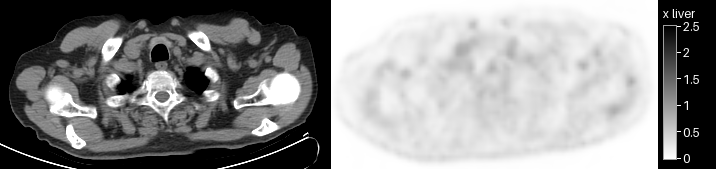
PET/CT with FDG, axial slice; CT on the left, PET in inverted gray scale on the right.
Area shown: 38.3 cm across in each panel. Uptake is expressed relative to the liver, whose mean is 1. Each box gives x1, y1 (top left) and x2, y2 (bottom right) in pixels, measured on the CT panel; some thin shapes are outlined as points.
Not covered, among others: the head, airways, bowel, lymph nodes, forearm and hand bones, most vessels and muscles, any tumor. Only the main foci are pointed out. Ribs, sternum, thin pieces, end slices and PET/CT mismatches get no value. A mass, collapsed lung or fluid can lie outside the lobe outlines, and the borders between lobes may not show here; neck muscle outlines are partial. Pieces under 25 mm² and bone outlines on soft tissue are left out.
Level of the thoracic inlet.
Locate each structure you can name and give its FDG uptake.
Anatomy and uptake:
Upper lobe of the left lung: x1=187 y1=69 x2=207 y2=91
Upper lobe of the right lung: x1=119 y1=83 x2=129 y2=91
Left lobe of the thyroid: x1=158 y1=36 x2=172 y2=47
Right lobe of the thyroid: x1=148 y1=37 x2=157 y2=48
Left paraspinal muscles: x1=170 y1=107 x2=191 y2=128; about 0.4 x liver
Right paraspinal muscles: x1=134 y1=108 x2=159 y2=130; about 0.4 x liver
Left clavicle: x1=191 y1=32 x2=210 y2=50
Right clavicle: x1=103 y1=39 x2=120 y2=62
Left humerus: x1=270 y1=72 x2=300 y2=105; about 0.2 x liver
Right humerus: x1=46 y1=87 x2=67 y2=103
Left scapula: x1=234 y1=79 x2=273 y2=107 and x1=253 y1=118 x2=278 y2=134; about 0.3 x liver
Right scapula: x1=50 y1=94 x2=95 y2=119 and x1=66 y1=124 x2=84 y2=148; about 0.3 x liver
Vertebrae (parts of two levels): x1=148 y1=71 x2=170 y2=83 and x1=135 y1=79 x2=184 y2=120
Right ribs: x1=108 y1=75 x2=119 y2=87 and x1=108 y1=96 x2=124 y2=106
Left ribs: x1=205 y1=66 x2=217 y2=81 and x1=203 y1=91 x2=218 y2=101